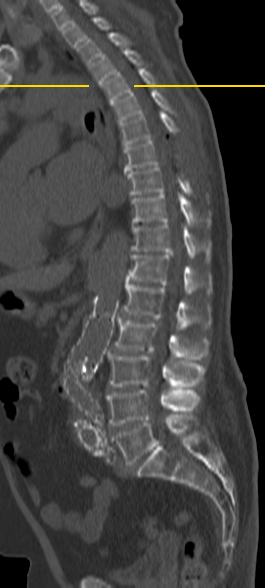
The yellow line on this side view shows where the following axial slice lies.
Level: T5.
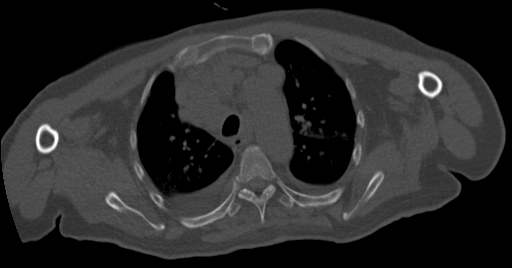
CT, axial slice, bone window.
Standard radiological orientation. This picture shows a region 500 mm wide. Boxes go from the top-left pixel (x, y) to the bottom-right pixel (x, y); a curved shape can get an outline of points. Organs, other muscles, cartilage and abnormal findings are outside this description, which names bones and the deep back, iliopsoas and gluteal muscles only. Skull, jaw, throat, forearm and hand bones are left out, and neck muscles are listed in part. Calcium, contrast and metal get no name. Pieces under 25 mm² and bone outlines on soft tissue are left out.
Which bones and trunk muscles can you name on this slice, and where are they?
[{"structure": "T5 vertebra", "location": "(237, 147) to (274, 181) and (240, 188) to (274, 220)"}, {"structure": "part of T6", "location": "(280, 196) to (293, 206) and (229, 204) to (239, 215) and (240, 188) to (253, 194) and (263, 185) to (274, 194)"}, {"structure": "left 2nd rib", "location": "(297, 39) to (323, 58)"}, {"structure": "left 3rd rib", "location": "(346, 79) to (354, 98)"}, {"structure": "left 4th rib", "location": "(357, 112) to (364, 127)"}, {"structure": "left 5th rib", "location": "(352, 144) to (360, 164)"}, {"structure": "left 6th rib", "location": "outline (277, 178) (286, 187) (301, 194) (327, 195) (338, 188) (340, 194) (331, 203) (301, 206) (286, 194) (276, 182)"}, {"structure": "right 2nd rib", "location": "(141, 75) to (154, 104)"}, {"structure": "right 3rd rib", "location": "(131, 130) to (136, 149)"}, {"structure": "right 4th rib", "location": "(135, 162) to (143, 180)"}, {"structure": "right 5th rib", "location": "(151, 193) to (165, 209)"}, {"structure": "right 6th rib", "location": "outline (233, 180) (238, 185) (237, 193) (222, 217) (193, 228) (181, 221) (205, 215) (219, 206) (231, 193)"}, {"structure": "sternum", "location": "(193, 35) to (252, 61)"}, {"structure": "left humerus", "location": "(417, 70) to (442, 97)"}, {"structure": "right humerus", "location": "(35, 123) to (58, 153)"}, {"structure": "left scapula", "location": "outline (379, 169) (383, 173) (383, 178) (374, 193) (346, 218) (344, 213) (357, 204) (372, 176)"}, {"structure": "right scapula", "location": "outline (109, 191) (113, 191) (126, 205) (140, 212) (150, 222) (163, 224) (163, 228) (159, 230) (154, 228) (132, 211) (119, 211) (113, 208) (105, 197)"}, {"structure": "left deep back muscles", "location": "(268, 201) to (297, 221)"}, {"structure": "right deep back muscles", "location": "(226, 204) to (257, 226)"}]